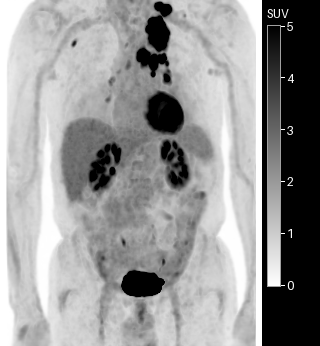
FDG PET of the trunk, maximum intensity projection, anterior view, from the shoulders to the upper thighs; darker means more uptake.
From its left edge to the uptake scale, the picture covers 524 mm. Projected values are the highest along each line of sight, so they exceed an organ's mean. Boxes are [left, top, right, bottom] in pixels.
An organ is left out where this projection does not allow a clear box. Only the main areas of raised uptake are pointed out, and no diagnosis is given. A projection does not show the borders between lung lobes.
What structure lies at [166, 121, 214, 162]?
Spleen, around SUV 2.4 as projected.
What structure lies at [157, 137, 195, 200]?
Left kidney, peak above the display maximum of SUV 5.
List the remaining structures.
Bladder: [120, 268, 165, 300]; peak above the display maximum of SUV 5
Heart: [109, 85, 185, 138]; peak above the display maximum of SUV 5
Right kidney: [84, 138, 124, 198]; peak above the display maximum of SUV 5
Liver: [60, 117, 154, 210]; around SUV 2.7 as projected
An area of increased uptake lies in the left lung field, in or next to the upper lobe of the left lung, covering [144, 14, 170, 52]; peak above the display maximum of SUV 5. Focal uptake in the chest, left of the midline, at [153, 0, 173, 17]: peak above the display maximum of SUV 5. An area of increased uptake lies in the chest, near the midline, covering [135, 47, 159, 77]; peak above the display maximum of SUV 5. A focus of increased uptake lies in the left lung field, in or next to the upper lobe of the left lung, at [158, 52, 168, 68]; peak above the display maximum of SUV 5. A focus of increased uptake lies over the pulmonary artery, at [162, 72, 171, 83]; peak above the display maximum of SUV 5.